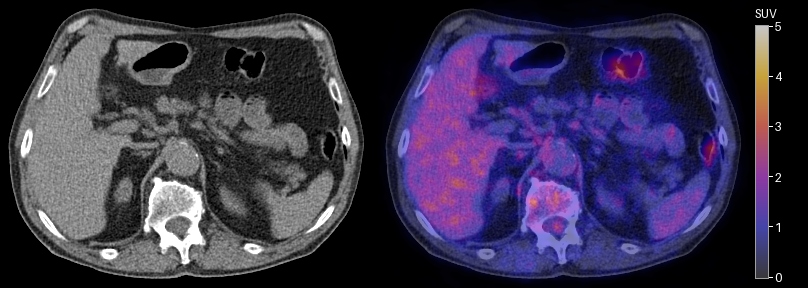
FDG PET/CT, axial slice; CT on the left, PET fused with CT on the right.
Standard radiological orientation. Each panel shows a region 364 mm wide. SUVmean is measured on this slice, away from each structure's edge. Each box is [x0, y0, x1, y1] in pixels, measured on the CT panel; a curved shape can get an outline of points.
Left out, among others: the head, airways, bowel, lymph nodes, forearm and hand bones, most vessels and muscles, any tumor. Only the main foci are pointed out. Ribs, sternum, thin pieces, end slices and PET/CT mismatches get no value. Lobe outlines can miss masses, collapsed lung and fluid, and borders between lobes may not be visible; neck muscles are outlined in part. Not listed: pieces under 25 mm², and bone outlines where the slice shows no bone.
The slice passes through the abdomen.
[{"structure": "left adrenal gland", "location": "[210, 158, 220, 168]"}, {"structure": "right adrenal gland", "location": "[133, 151, 149, 156]"}, {"structure": "left kidney", "location": "[219, 184, 246, 214]"}, {"structure": "right kidney", "location": "[113, 177, 132, 203]"}, {"structure": "liver", "location": "[28, 32, 130, 237] and [116, 40, 158, 63]", "uptake": "SUVmean 1.9"}, {"structure": "pancreas", "location": "[155, 95, 194, 114] and [276, 164, 304, 187] and [198, 111, 217, 130]", "uptake": "SUVmean 0.9, below the liver"}, {"structure": "spleen", "location": "[259, 171, 332, 237]", "uptake": "SUVmean 1.4, below the liver"}, {"structure": "stomach", "location": "[125, 41, 192, 85]", "uptake": "SUVmean 0.7, well below the liver"}, {"structure": "aorta", "location": "[165, 141, 198, 174]", "uptake": "SUVmean 1.3, below the liver"}, {"structure": "inferior vena cava", "location": "[128, 141, 155, 148]"}, {"structure": "portal and splenic vein", "location": "[111, 120, 140, 133] and [213, 129, 232, 142]"}, {"structure": "left deep back muscles", "location": "[193, 237, 249, 267]", "uptake": "SUVmean 0.7"}, {"structure": "right deep back muscles", "location": "[119, 243, 175, 268]", "uptake": "SUVmean 0.9"}, {"structure": "vertebrae (parts of two levels)", "location": "[145, 180, 204, 251] and [165, 235, 197, 264]", "uptake": "SUVmean 1.8"}, {"structure": "right ribs", "location": "[39, 69, 55, 96] and [22, 129, 32, 154] and [38, 211, 63, 237] and [101, 249, 117, 257]"}, {"structure": "left ribs", "location": "[328, 80, 341, 102] and [342, 126, 349, 145] and [307, 206, 334, 231] and [245, 245, 263, 253]"}]